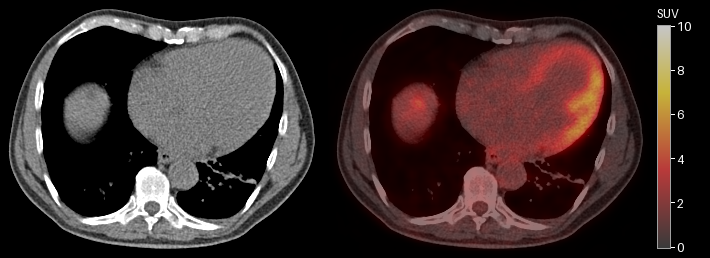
[18F]FDG PET/CT, axial slice; CT on the left, PET fused with CT on the right.
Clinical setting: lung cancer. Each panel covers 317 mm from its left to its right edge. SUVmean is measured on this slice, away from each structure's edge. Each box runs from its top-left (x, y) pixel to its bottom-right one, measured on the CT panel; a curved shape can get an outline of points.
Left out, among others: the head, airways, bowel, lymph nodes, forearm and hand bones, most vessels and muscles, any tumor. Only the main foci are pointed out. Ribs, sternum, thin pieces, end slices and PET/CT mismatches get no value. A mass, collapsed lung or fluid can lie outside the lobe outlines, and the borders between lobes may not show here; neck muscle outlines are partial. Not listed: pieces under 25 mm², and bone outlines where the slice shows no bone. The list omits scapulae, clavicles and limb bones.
Lower chest and upper abdomen.
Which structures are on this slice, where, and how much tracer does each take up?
On this slice:
- Liver: (66, 87) to (107, 131); SUVmean 2.2
- Left lower lobe: (177, 157) to (262, 219); SUVmean 0.8, well below the liver
- Right lower lobe: (42, 98) to (154, 216); SUVmean 0.7, well below the liver
- Right middle lobe: (43, 26) to (164, 113); SUVmean 0.5, well below the liver
- Left upper lobe: outline (281, 77) (281, 116) (262, 171) (250, 160) (237, 157) (265, 133) (275, 109)
- Myocardium: outline (243, 46) (256, 49) (270, 67) (273, 80) (270, 111) (259, 130) (244, 145) (228, 153) (215, 153) (211, 144) (227, 143) (238, 137) (259, 114) (265, 93) (262, 69) (250, 56) (235, 57) (205, 93) (189, 97) (182, 103) (182, 98) (220, 58); SUVmean 3.7, above the liver
- Left atrium: (157, 114) to (210, 153); SUVmean 1.8, below the liver
- Right atrium: (128, 72) to (176, 133); SUVmean 1.7, below the liver
- Left ventricle: (182, 57) to (264, 143); SUVmean 2.3, similar to the liver
- Right ventricle: (152, 41) to (242, 100); SUVmean 1.8, below the liver
- Aorta: (169, 160) to (198, 190); SUVmean 1.6, below the liver
- Left deep back muscles: (155, 221) to (194, 239); SUVmean 0.9
- Right deep back muscles: (114, 218) to (145, 234); SUVmean 0.9
- Sternum: (162, 30) to (187, 43)
- Vertebrae (parts of two levels): outline (144, 168) (154, 168) (168, 180) (165, 208) (180, 227) (165, 216) (156, 216) (160, 203) (154, 199) (143, 203) (146, 214) (135, 214) (128, 221) (121, 222) (137, 208) (137, 176) and (144, 217) to (155, 228)
- Right ribs: (58, 26) to (85, 43) and (35, 83) to (42, 108) and (37, 129) to (42, 153) and (45, 177) to (59, 205) and outline (133, 196) (135, 206) (118, 220) (105, 223) (88, 223) (83, 220) (112, 214) (123, 208)
- Left ribs: (268, 46) to (285, 82) and (279, 115) to (285, 134) and (266, 151) to (276, 170) and (242, 188) to (259, 213) and outline (171, 197) (187, 215) (216, 227) (197, 228) (184, 224) (168, 207)